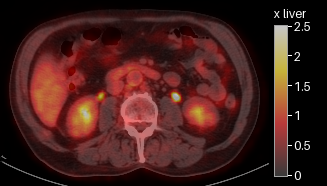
PET/CT with FDG, axial slice; fused image.
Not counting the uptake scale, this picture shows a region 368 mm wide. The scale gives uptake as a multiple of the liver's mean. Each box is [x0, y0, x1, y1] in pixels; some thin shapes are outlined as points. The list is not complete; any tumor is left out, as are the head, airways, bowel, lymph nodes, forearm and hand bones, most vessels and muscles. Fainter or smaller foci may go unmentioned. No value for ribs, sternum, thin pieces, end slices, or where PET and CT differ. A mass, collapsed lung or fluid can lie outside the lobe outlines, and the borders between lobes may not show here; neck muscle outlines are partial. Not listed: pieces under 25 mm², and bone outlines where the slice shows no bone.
The slice passes through the abdomen.
Structures:
Left kidney: [183, 97, 218, 125]; about 1.1 x liver
Right kidney: [66, 94, 97, 135]; about 1.4 x liver
Liver: [30, 54, 66, 126]; here 1.1 times the whole liver's mean
Aorta: [126, 70, 142, 85]; about 0.8 x liver
IVC: [106, 80, 123, 93]; about 0.8 x liver
Left paraspinal muscles: [146, 136, 199, 165]; about 0.3 x liver
Right paraspinal muscles: [80, 137, 136, 165]; about 0.3 x liver
Left psoas muscle: [160, 98, 180, 127]; about 0.3 x liver
Right psoas muscle: [99, 98, 115, 129]; about 0.3 x liver
Vertebra: [121, 94, 161, 161]; about 0.6 x liver
Increased uptake in or close to the right kidney lies at [81, 109, 88, 118]; peak above the display maximum of 2.5 x liver.
Further areas of uptake in the abdomen or pelvis: [172, 93, 179, 100]; peak above the display maximum of 2.5 x liver.